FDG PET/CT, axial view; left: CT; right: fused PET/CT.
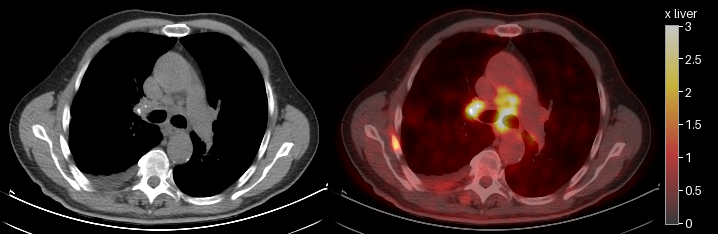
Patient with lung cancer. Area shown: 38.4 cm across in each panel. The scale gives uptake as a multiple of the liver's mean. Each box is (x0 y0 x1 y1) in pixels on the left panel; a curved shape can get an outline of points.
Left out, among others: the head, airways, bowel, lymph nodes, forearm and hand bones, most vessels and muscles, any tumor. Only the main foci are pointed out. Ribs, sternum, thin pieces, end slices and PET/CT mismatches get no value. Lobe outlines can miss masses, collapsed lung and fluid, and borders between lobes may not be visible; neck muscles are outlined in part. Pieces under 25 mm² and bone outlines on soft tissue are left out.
Chest.
Anatomy and uptake:
- Left lower lobe: (174 143 251 196); mean uptake 0.5 times the liver's
- Right lower lobe: (69 105 161 175); mean uptake 0.5 times the liver's
- Left upper lobe: (180 33 266 159); mean uptake 0.3 times the liver's
- Right upper lobe: (73 33 176 118); mean uptake 0.3 times the liver's
- Aorta: (155 52 190 90) and (168 130 192 164); mean uptake 0.8 times the liver's
- Pulmonary artery: (187 90 209 136); mean uptake 0.7 times the liver's
- Left deep back muscles: (155 194 177 210); mean uptake 0.5 times the liver's
- Right deep back muscles: (123 191 146 208); mean uptake 0.8 times the liver's
- Left scapula: outline 284,143 292,144 288,152 285,155 279,156 258,182 238,196 232,198 232,196 236,192 250,187 261,177 265,168 272,162 277,152
- Right scapula: outline 35,125 44,129 61,170 66,176 74,180 79,188 74,187 60,171 52,156 49,144 34,133 33,127
- Sternum: (163 24 189 37)
- Vertebrae (parts of two levels): (143 150 168 167) and outline 143,159 160,168 165,167 164,180 176,191 178,198 160,192 150,201 143,190 133,189 143,176
- Right ribs: (75 67 85 89) and (63 107 68 129) and (60 137 69 158) and (72 168 89 190)
- Left ribs: (266 82 273 113) and (259 134 269 157) and (238 167 254 186) and (168 172 171 179) and (187 196 219 204)
There is a focus of increased uptake in the chest, near the midline, next to the right upper lobe and the right lower lobe (peak above 3 times the liver's mean, the top of the scale), at (133 99 153 119). There is a focus of increased uptake in the chest, left of the midline, next to the aorta and the pulmonary artery (peak above 3 times the liver's mean, the top of the scale), at (161 92 185 132). There is a focus of increased uptake in the chest, left of the midline, next to the pulmonary artery (peak uptake 1.5 times the liver's mean), at (196 136 201 142).